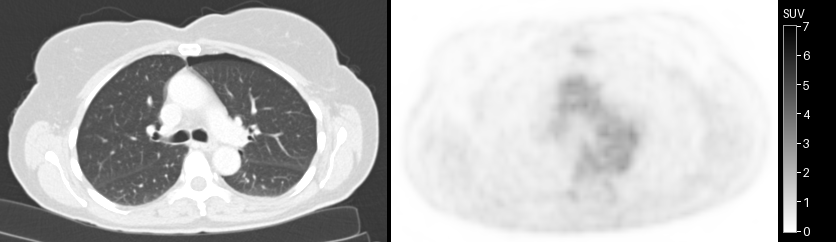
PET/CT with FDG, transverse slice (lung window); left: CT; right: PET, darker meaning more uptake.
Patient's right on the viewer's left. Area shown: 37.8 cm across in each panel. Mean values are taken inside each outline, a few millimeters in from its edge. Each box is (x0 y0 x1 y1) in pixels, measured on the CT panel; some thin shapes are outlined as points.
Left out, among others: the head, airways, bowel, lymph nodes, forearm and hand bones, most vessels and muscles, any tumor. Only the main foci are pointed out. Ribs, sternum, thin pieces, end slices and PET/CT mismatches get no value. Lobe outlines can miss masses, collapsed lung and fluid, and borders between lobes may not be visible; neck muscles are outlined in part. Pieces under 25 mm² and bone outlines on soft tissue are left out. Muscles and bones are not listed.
The slice passes through the chest.
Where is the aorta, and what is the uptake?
At (169 75 206 108) and (212 146 239 174); SUVmean 2.0.
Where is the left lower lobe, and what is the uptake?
At (223 160 305 197); SUVmean 0.6.
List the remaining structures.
Right lower lobe: (95 144 186 205); SUVmean 0.6
Pulmonary artery: (207 109 240 145); SUVmean 2.0
Right upper lobe: (77 54 185 186); SUVmean 0.5
Left upper lobe: (187 54 316 169); SUVmean 0.5